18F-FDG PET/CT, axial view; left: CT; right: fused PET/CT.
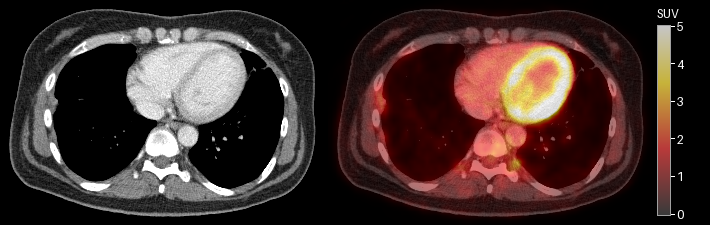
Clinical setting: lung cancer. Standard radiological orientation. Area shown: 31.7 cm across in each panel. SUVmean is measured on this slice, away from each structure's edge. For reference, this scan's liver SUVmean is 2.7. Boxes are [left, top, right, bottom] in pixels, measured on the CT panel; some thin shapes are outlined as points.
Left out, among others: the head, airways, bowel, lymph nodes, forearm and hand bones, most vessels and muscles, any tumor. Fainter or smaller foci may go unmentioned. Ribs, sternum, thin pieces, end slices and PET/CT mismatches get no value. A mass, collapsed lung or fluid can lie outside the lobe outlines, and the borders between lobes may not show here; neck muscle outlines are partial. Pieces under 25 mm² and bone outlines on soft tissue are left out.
Thoracic level.
Left lower lobe, [189, 69, 283, 188], SUVmean about 0.6, well below the liver. The right lower lobe is at [55, 90, 155, 180], SUVmean about 0.6, well below the liver. Right middle lobe [55, 44, 135, 102]: SUVmean about 0.4, well below the liver. Left upper lobe: [241, 50, 265, 89]. The myocardium is at outline 222,47 235,50 245,61 245,86 231,109 212,119 201,119 193,112 205,112 220,106 235,89 239,76 235,58 231,54 221,54 213,59 186,90 183,103 179,102 176,87 201,58, SUVmean about 4.6, above the liver. Left atrium: [184, 104, 191, 111]. Right atrium, [127, 69, 171, 114], SUVmean about 1.9, below the liver. Left ventricle [184, 55, 238, 111]: SUVmean about 3.0, similar to the liver. Right ventricle [144, 41, 223, 89]: SUVmean about 2.1, below the liver. Aorta, [178, 126, 197, 146], SUVmean about 1.9, below the liver. Inferior vena cava at [136, 106, 163, 119]. Left deep back muscles [166, 177, 206, 199]: SUVmean about 0.9. Right deep back muscles [113, 173, 157, 196]: SUVmean about 1.0. Sternum at [159, 36, 173, 42]. Vertebrae (parts of two levels) at [146, 130, 178, 156] and outline 146,163 158,169 175,166 179,170 186,170 189,173 189,179 186,182 175,172 169,172 163,177 156,176 154,172 142,169 and [159, 184, 163, 191]. Right ribs at [70, 41, 86, 54] and [45, 75, 54, 91] and [45, 110, 51, 126] and [50, 144, 60, 162] and [82, 183, 109, 189]. Left ribs: [246, 41, 255, 52] and [279, 80, 288, 96] and [281, 120, 286, 136] and [258, 158, 274, 183] and [201, 180, 231, 194].